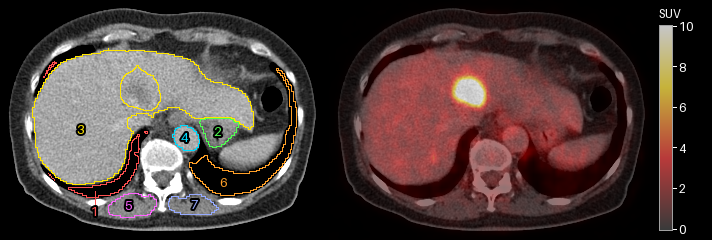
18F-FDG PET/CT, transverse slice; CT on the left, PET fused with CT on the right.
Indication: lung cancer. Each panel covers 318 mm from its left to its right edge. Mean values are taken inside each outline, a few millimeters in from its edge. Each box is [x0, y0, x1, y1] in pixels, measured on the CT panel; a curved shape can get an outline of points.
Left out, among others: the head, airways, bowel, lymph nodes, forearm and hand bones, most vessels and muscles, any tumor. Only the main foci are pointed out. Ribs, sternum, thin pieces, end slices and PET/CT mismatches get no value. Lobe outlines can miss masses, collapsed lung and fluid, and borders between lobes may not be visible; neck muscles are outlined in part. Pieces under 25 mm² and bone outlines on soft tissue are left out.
Level of the lung bases and upper abdomen.
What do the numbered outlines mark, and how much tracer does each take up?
1: right lower lobe
2: stomach, SUVmean about 2.3
3: liver, SUVmean about 2.0
4: aorta, SUVmean about 2.1
5: right deep back muscles, SUVmean about 0.9
6: left lower lobe, SUVmean about 0.8
7: left deep back muscles, SUVmean about 0.6
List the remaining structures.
Right middle lobe: [55, 45, 90, 61]
Spleen: [220, 133, 278, 167]; SUVmean about 1.9
Inferior vena cava: [128, 114, 151, 130]; SUVmean about 2.0
Vertebrae (parts of two levels): [142, 139, 182, 186] and [171, 173, 181, 186] and [148, 185, 179, 210]
Right ribs: [54, 44, 70, 55] and [32, 73, 37, 90] and [25, 116, 31, 137] and [43, 173, 59, 190] and [86, 199, 104, 204]
Left ribs: [252, 44, 268, 53] and [286, 71, 295, 81] and [299, 107, 302, 123] and [277, 158, 290, 178] and [187, 171, 191, 179] and [220, 199, 241, 204]
Further areas of uptake in the abdomen or pelvis: [122, 73, 157, 108]; peak over SUV 10, where the scale ends.